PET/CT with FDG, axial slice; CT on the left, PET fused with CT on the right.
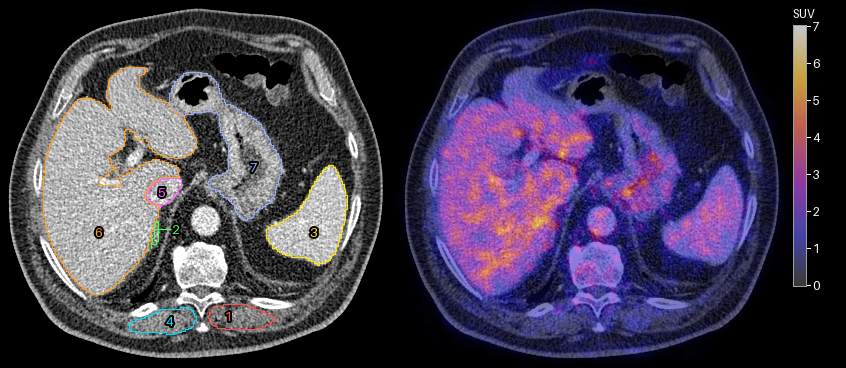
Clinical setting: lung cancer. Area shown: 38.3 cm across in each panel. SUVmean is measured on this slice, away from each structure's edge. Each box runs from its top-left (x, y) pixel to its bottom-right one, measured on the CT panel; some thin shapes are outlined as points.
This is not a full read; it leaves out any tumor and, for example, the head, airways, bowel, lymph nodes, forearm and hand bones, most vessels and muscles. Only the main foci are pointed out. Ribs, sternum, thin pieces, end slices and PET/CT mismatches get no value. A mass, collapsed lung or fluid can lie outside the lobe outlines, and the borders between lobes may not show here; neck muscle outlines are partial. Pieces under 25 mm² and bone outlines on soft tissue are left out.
Abdomen.
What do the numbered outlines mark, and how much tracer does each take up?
1: left deep back muscles, SUVmean 1.0
2: right adrenal gland
3: spleen, SUVmean 2.4, below the liver
4: right deep back muscles, SUVmean 0.9
5: inferior vena cava, SUVmean 3.2, similar to the liver
6: liver, SUVmean 3.0 away from the focus
7: stomach, SUVmean 1.8; within 1 cm of its outline or inside it: peak SUV 5.2 in this picture
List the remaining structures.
Right lower lobe: (134, 290) to (147, 300)
Aorta: (191, 205) to (219, 235); SUVmean 2.5, below the liver
Portal and splenic vein: (125, 147) to (142, 168) and (100, 178) to (119, 186)
Vertebrae (parts of two levels): (207, 246) to (218, 249) and (173, 249) to (226, 288) and (176, 293) to (223, 316); SUVmean 2.1
Right ribs: (54, 92) to (68, 114) and (34, 159) to (41, 189) and outline (40, 236) (47, 242) (71, 285) (82, 295) (74, 291) (55, 271) (43, 249) and (131, 303) to (156, 315)
Left ribs: (322, 90) to (335, 103) and (348, 132) to (356, 155) and (343, 195) to (359, 244) and (251, 298) to (291, 308)
There is a focus of increased uptake in the liver (peak SUV 5.9 in this picture), at (163, 149) to (169, 157).